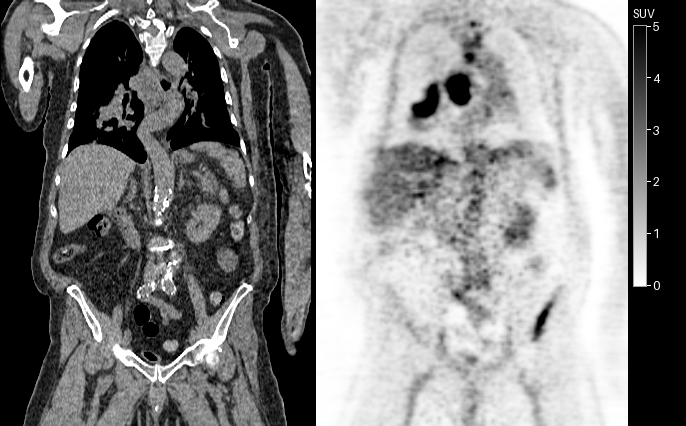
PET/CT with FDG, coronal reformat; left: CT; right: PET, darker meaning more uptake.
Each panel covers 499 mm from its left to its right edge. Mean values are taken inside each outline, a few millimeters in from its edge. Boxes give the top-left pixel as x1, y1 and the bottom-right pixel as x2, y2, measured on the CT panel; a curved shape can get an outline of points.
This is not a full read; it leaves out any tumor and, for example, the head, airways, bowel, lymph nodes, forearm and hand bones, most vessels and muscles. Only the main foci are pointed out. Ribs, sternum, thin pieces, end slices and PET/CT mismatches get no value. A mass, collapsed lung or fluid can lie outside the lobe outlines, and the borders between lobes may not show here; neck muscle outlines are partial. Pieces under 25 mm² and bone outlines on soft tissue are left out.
The plane lies in the middle of the trunk.
Structures:
- Left adrenal: x1=178 y1=171 x2=189 y2=189
- Right adrenal: x1=127 y1=178 x2=135 y2=198
- Left kidney: x1=186 y1=203 x2=221 y2=243; mean SUV 2.8
- Liver: x1=58 y1=145 x2=135 y2=232; mean SUV 2.7 away from the focus
- Lower lobe of the left lung: x1=167 y1=30 x2=239 y2=149; mean SUV 0.8
- Lower lobe of the right lung: x1=68 y1=77 x2=145 y2=162; mean SUV 0.9
- Upper lobe of the left lung: x1=183 y1=28 x2=189 y2=29
- Upper lobe of the right lung: x1=80 y1=21 x2=142 y2=85; mean SUV 1.0
- Pancreas: x1=199 y1=175 x2=217 y2=196; mean SUV 1.1
- Spleen: x1=190 y1=141 x2=245 y2=187
- Stomach with its contents: x1=178 y1=150 x2=192 y2=160; mean SUV 2.9; in or next to it: SUV up to 4.5 here
- Aorta: outline 171,99 182,99 184,101 184,108 179,117 172,125 155,128 151,131 158,144 164,148 172,169 170,192 163,209 158,213 154,207 155,182 152,161 136,134 136,129 141,125 144,118 156,114 160,107 and x1=162 y1=53 x2=185 y2=80; mean SUV 2.5
- Left common iliac artery: x1=161 y1=276 x2=175 y2=294; mean SUV 2.8
- Left iliac artery: x1=190 y1=328 x2=195 y2=333
- Right iliac artery: x1=136 y1=281 x2=154 y2=297; mean SUV 2.9
- Right external iliac artery: x1=124 y1=328 x2=129 y2=335
- Left external iliac or femoral vein: x1=188 y1=332 x2=195 y2=342
- Right common iliac vein: x1=143 y1=270 x2=152 y2=282
- Right external iliac or femoral vein: x1=122 y1=334 x2=129 y2=344
- IVC: x1=147 y1=255 x2=152 y2=265
- Portal or splenic vein: x1=202 y1=167 x2=208 y2=174
- Left paraspinal muscles: x1=154 y1=0 x2=170 y2=18; mean SUV 1.3
- Right paraspinal muscles: x1=127 y1=0 x2=146 y2=16; mean SUV 1.4
- Left gluteus medius: x1=238 y1=298 x2=252 y2=341; mean SUV 0.5
- Right gluteus medius: x1=65 y1=310 x2=71 y2=327
- Left gluteus minimus: x1=230 y1=304 x2=243 y2=348; mean SUV 0.6
- Right gluteus minimus: x1=71 y1=298 x2=85 y2=333; mean SUV 0.9
- Left iliopsoas muscle: outline 190,276 196,281 201,291 207,315 211,315 218,310 236,289 229,307 215,323 211,333 204,337 197,337 196,335 197,319 190,294 190,285 188,284 and x1=218 y1=358 x2=234 y2=380; mean SUV 0.7
- Right iliopsoas muscle: x1=87 y1=300 x2=121 y2=342 and x1=82 y1=357 x2=102 y2=374; mean SUV 0.9
- Left iliac bone, acetabulum and pubis: outline 242,283 248,283 251,288 238,300 234,311 231,313 223,341 217,346 211,346 208,352 201,357 199,363 195,365 183,363 171,373 165,382 160,382 158,380 158,366 170,364 197,340 211,338 218,321 230,307; mean SUV 1.3 away from the focus
- Right acetabulum and pubis: outline 113,343 118,343 122,349 129,349 145,364 154,366 156,368 156,380 152,382 133,365 124,365 113,354 110,348; mean SUV 1.6
- Right iliac bone: outline 72,283 81,291 81,296 98,323 101,334 100,341 94,339 92,328 89,326 79,302 66,290; mean SUV 1.4
- Left femur: x1=205 y1=351 x2=218 y2=365
- Left humerus: x1=303 y1=152 x2=310 y2=196; mean SUV 1.3
- Right humerus: x1=19 y1=56 x2=32 y2=91; mean SUV 0.9
- Left scapula: outline 210,0 217,2 217,5 211,11 214,18 228,28 231,38 237,39 237,44 234,48 231,48 229,44 225,27 214,22 211,15 205,10 191,10 190,8 204,6; mean SUV 1.0
- Right scapula: outline 35,0 59,0 59,5 60,7 62,9 63,9 64,11 66,11 67,13 69,13 70,11 85,11 86,9 91,9 92,8 96,8 97,6 101,6 101,8 93,8 92,10 88,10 87,12 73,12 72,14 68,14 67,16 65,17 64,20 63,20 60,24 59,26 59,29 57,32 57,35 47,35 46,33 44,33 41,27 41,24 43,23 47,23 48,24 50,23 53,23 54,22 54,13 52,12 52,9 48,7 48,6 46,5 46,4 44,3 43,1 35,1; mean SUV 1.1
- Vertebrae (parts of 7 levels): x1=147 y1=0 x2=151 y2=3 and x1=147 y1=8 x2=154 y2=18 and x1=134 y1=17 x2=149 y2=27 and x1=152 y1=19 x2=163 y2=27 and x1=144 y1=26 x2=165 y2=50 and x1=146 y1=49 x2=163 y2=63 and x1=155 y1=220 x2=160 y2=224 and x1=151 y1=242 x2=173 y2=250; mean SUV 2.3 outside the foci
- Right ribs: x1=94 y1=11 x2=116 y2=27 and x1=130 y1=19 x2=134 y2=23 and x1=139 y1=34 x2=142 y2=40 and x1=83 y1=39 x2=89 y2=48 and x1=77 y1=56 x2=81 y2=65 and x1=74 y1=77 x2=78 y2=91 and x1=70 y1=103 x2=75 y2=110 and x1=68 y1=118 x2=73 y2=128 and x1=62 y1=143 x2=67 y2=155 and x1=55 y1=175 x2=59 y2=183 and x1=51 y1=205 x2=55 y2=215
- Left ribs: x1=166 y1=26 x2=172 y2=37 and x1=200 y1=26 x2=210 y2=37 and x1=214 y1=47 x2=219 y2=57 and x1=220 y1=68 x2=226 y2=82 and x1=225 y1=92 x2=231 y2=104 and x1=230 y1=114 x2=235 y2=125 and x1=240 y1=139 x2=245 y2=153 and x1=249 y1=176 x2=252 y2=185 and x1=247 y1=214 x2=250 y2=222
Increased uptake in or close to the left kidney lies at x1=195 y1=235 x2=198 y2=237; SUV up to 4.2 here.
There is a focus of increased uptake in the chest, right of the midline, next to the lower lobe of the right lung and the upper lobe of the right lung (peak above the display maximum of SUV 5), at x1=127 y1=71 x2=155 y2=104. Increased uptake in the right lung field, in or next to the lower lobe of the right lung covers x1=96 y1=83 x2=123 y2=119 (peak above the display maximum of SUV 5). Focal uptake in the left iliac bone, at x1=219 y1=306 x2=232 y2=335: peak above the display maximum of SUV 5. There is a focus of increased uptake at the edge of the spine (peak above the display maximum of SUV 5), at x1=147 y1=53 x2=157 y2=63. Focal uptake in the liver, at x1=117 y1=156 x2=138 y2=166: peak above the display maximum of SUV 5. Focal uptake in the spine, at x1=160 y1=36 x2=164 y2=42: SUV up to 4.5 here.